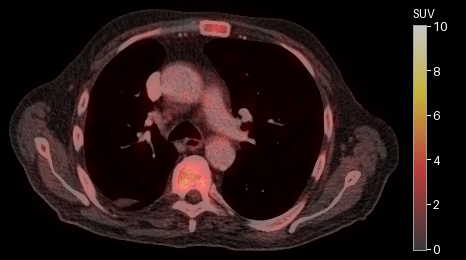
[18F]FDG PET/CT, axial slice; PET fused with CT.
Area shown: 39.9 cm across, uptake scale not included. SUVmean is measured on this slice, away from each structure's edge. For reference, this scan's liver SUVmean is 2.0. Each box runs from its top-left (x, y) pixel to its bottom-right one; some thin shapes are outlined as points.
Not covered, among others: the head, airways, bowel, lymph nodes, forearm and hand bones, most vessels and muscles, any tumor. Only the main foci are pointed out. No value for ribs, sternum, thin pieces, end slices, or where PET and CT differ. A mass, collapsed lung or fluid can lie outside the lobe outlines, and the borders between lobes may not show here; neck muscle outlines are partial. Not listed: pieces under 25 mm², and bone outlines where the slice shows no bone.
The slice passes through the chest.
| Structure | Location | Uptake |
|---|---|---|
| left lower lobe | (222, 155) to (304, 219) | SUVmean 0.3, well below the liver |
| right lower lobe | outline (171, 166) (167, 172) (161, 193) (140, 207) (130, 208) (133, 203) (147, 198) (150, 191) (159, 184) | - |
| left upper lobe | (204, 38) to (323, 178) | SUVmean 0.4, well below the liver |
| right upper lobe | (85, 40) to (177, 204) | SUVmean 0.4, well below the liver |
| aorta | (164, 65) to (203, 102) and (205, 137) to (235, 168) | SUVmean 1.6, below the liver |
| pulmonary artery | (205, 89) to (237, 134) | - |
| left deep back muscles | (199, 214) to (230, 233) | SUVmean 0.6 |
| right deep back muscles | (153, 211) to (186, 231) | SUVmean 0.7 |
| left scapula | outline (351, 171) (359, 172) (357, 180) (344, 189) (331, 207) (299, 222) (292, 231) (289, 230) (295, 220) (328, 207) (344, 186) (345, 178) | - |
| right scapula | outline (38, 137) (48, 143) (55, 172) (71, 188) (84, 194) (88, 198) (87, 204) (66, 188) (54, 174) (48, 160) (37, 149) (35, 139) | - |
| sternum | (200, 20) to (229, 36) | - |
| vertebrae (parts of two levels) | (191, 155) to (207, 167) and (171, 157) to (226, 216) and (190, 219) to (195, 231) | SUVmean 3.8 |
| right ribs | (118, 31) to (158, 51) and (78, 91) to (87, 114) and (73, 128) to (83, 150) and (79, 168) to (106, 211) | - |
| left ribs | (284, 46) to (314, 76) and (324, 108) to (331, 137) and (313, 155) to (324, 179) and (212, 188) to (233, 213) and outline (299, 203) (303, 203) (300, 210) (281, 227) (261, 230) (248, 225) (250, 220) (274, 219) | - |